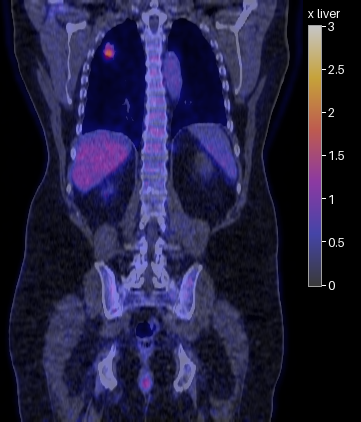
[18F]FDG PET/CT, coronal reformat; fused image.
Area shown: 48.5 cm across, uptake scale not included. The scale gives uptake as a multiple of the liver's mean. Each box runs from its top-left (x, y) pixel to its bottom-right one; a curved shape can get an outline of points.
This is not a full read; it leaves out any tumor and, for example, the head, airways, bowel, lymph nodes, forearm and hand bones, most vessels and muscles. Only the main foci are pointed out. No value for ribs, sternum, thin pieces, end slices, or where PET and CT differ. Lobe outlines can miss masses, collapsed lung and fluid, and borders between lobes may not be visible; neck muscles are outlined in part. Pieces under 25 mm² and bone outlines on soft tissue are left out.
The plane lies in the back part of the trunk.
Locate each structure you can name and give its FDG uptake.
[{"structure": "left kidney", "location": "(195, 153) to (212, 174)"}, {"structure": "right kidney", "location": "(107, 184) to (112, 193)"}, {"structure": "liver", "location": "(72, 131) to (131, 193)", "uptake": "mean uptake on this slice 1.0 times the whole liver's mean"}, {"structure": "left lower lobe", "location": "(168, 28) to (225, 133)", "uptake": "mean uptake 0.3 times the liver's"}, {"structure": "right lower lobe", "location": "(83, 53) to (145, 149)", "uptake": "mean uptake 0.3 times the liver's"}, {"structure": "left upper lobe", "location": "(173, 19) to (201, 37)"}, {"structure": "right upper lobe", "location": "(89, 22) to (142, 87)", "uptake": "mean uptake 0.3 times the liver's"}, {"structure": "spleen", "location": "(189, 122) to (236, 177)", "uptake": "mean uptake 0.6 times the liver's"}, {"structure": "aorta", "location": "(163, 50) to (182, 99)", "uptake": "mean uptake 0.7 times the liver's"}, {"structure": "left deep back muscles", "location": "(160, 0) to (176, 12)"}, {"structure": "right deep back muscles", "location": "(130, 0) to (148, 8)"}, {"structure": "left gluteus maximus", "location": "(216, 303) to (246, 387) and (214, 397) to (233, 421)", "uptake": "mean uptake 0.2 times the liver's"}, {"structure": "right gluteus maximus", "location": "(45, 297) to (80, 421)", "uptake": "mean uptake 0.2 times the liver's"}, {"structure": "left gluteus medius", "location": "(196, 272) to (216, 327)", "uptake": "mean uptake 0.2 times the liver's"}, {"structure": "right gluteus medius", "location": "(83, 269) to (100, 312)", "uptake": "mean uptake 0.2 times the liver's"}, {"structure": "left psoas", "location": "(168, 188) to (184, 230)", "uptake": "mean uptake 0.2 times the liver's"}, {"structure": "right psoas", "location": "(122, 184) to (138, 240)", "uptake": "mean uptake 0.2 times the liver's"}, {"structure": "left ilium", "location": "(175, 263) to (202, 318)", "uptake": "mean uptake 0.6 times the liver's"}, {"structure": "left ischium", "location": "(173, 344) to (194, 393)", "uptake": "mean uptake 0.4 times the liver's"}, {"structure": "right ilium", "location": "(94, 263) to (120, 318)", "uptake": "mean uptake 0.6 times the liver's"}, {"structure": "right hip bone", "location": "(98, 344) to (116, 390)", "uptake": "mean uptake 0.4 times the liver's"}, {"structure": "sacrum", "location": "(119, 275) to (178, 315)", "uptake": "mean uptake 0.5 times the liver's"}, {"structure": "left scapula", "location": "outline (244, 0) (254, 0) (256, 5) (255, 8) (251, 9) (237, 34) (241, 63) (241, 83) (238, 93) (236, 93) (240, 80) (236, 38) (233, 31) (229, 30) (228, 27) (223, 27) (221, 30) (216, 25) (217, 22) (218, 25) (233, 25) (243, 12)", "uptake": "mean uptake 0.3 times the liver's"}, {"structure": "right scapula", "location": "outline (67, 22) (85, 22) (85, 27) (75, 30) (71, 34) (69, 41) (69, 80) and (48, 0) to (62, 5) and (66, 84) to (71, 102)", "uptake": "mean uptake 0.4 times the liver's"}, {"structure": "vertebrae (parts of 17 levels)", "location": "(150, 0) to (157, 8) and (132, 6) to (137, 12) and (172, 6) to (175, 12) and (142, 9) to (165, 18) and (143, 19) to (164, 37) and (145, 38) to (161, 49) and (146, 50) to (161, 65) and (146, 66) to (161, 77) and (146, 78) to (163, 93) and (146, 91) to (164, 105) and (146, 106) to (166, 121) and (143, 122) to (166, 137) and (142, 138) to (166, 155) and (141, 156) to (166, 174) and (140, 175) to (166, 193) and (141, 197) to (165, 215) and (140, 216) to (148, 227) and (157, 216) to (164, 230) and (125, 238) to (146, 252) and (155, 238) to (176, 252) and (130, 253) to (146, 274) and (156, 256) to (158, 262) and (151, 256) to (166, 274)", "uptake": "mean uptake 0.7 times the liver's"}, {"structure": "right ribs", "location": "(138, 22) to (142, 27) and (96, 34) to (103, 43) and (88, 50) to (93, 58) and (83, 66) to (88, 71) and (81, 75) to (86, 83) and (80, 91) to (85, 99) and (78, 103) to (82, 115) and (76, 125) to (80, 133) and (71, 147) to (74, 158) and (67, 184) to (69, 193)"}, {"structure": "left ribs", "location": "(165, 22) to (172, 27) and (200, 25) to (208, 30) and (162, 34) to (164, 40) and (211, 41) to (217, 46) and (217, 53) to (221, 62) and (220, 66) to (225, 74) and (222, 81) to (227, 90) and (225, 100) to (229, 112) and (228, 122) to (232, 130) and (235, 144) to (239, 155) and (237, 184) to (240, 193)"}]
There is a focus of increased uptake in the chest, right of the midline (peak uptake 1.9 times the liver's mean), at (105, 50) to (111, 55).